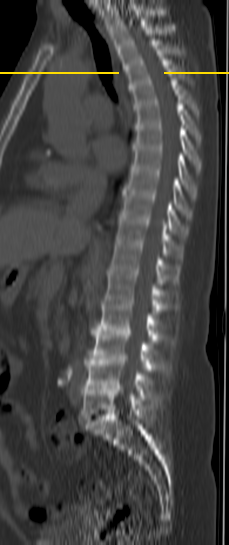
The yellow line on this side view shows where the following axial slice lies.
The line crosses the T4 vertebral body.
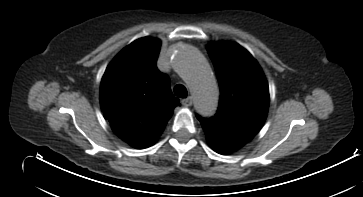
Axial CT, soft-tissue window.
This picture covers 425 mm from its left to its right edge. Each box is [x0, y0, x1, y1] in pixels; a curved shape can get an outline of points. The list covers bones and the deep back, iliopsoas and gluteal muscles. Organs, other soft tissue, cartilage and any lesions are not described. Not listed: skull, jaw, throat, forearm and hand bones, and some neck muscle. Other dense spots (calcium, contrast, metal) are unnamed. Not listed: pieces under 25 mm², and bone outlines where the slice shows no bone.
Structures:
T4 vertebra: [172, 109, 194, 132] and [170, 140, 196, 161]
Part of T5: [188, 140, 195, 143]
Left 2nd rib: [238, 40, 253, 55]
Left 3rd rib: [269, 82, 274, 99]
Left 4th rib: [259, 122, 269, 137]
Left 5th rib: [203, 145, 239, 162]
Right 2nd rib: [130, 33, 142, 42]
Right 3rd rib: [97, 65, 104, 81]
Right 4th rib: [97, 111, 105, 130]
Right 5th rib: [124, 143, 160, 155]
Sternum: [170, 26, 205, 38]
Left scapula: outline 300,119 304,121 303,124 295,124 287,137 268,154 269,162 249,161 244,164 241,163 243,159 255,158 268,151 287,134 291,122
Right scapula: outline 61,107 70,108 73,111 76,124 94,143 113,151 119,150 121,154 101,149 94,153 87,152 92,146 91,143 76,127 73,117 68,112 60,111
Left deep back muscles: [184, 148, 208, 166]
Right deep back muscles: [153, 147, 177, 165]